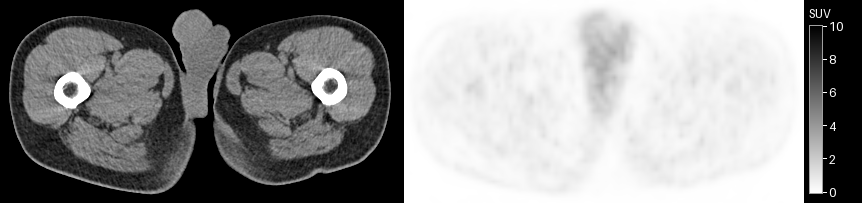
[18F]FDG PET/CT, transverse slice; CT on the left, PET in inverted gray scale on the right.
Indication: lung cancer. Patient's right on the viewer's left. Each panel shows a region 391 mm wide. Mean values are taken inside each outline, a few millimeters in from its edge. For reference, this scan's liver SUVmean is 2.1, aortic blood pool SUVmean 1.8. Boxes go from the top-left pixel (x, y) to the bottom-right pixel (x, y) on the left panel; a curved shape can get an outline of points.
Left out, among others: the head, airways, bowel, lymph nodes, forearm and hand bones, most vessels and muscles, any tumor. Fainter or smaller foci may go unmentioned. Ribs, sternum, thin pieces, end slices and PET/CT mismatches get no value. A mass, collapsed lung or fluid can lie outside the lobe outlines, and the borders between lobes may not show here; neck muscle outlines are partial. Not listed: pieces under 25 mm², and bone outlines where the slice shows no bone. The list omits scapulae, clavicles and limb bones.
Upper thighs.
Anatomy and uptake:
Left gluteus maximus: (275, 118) to (338, 158); mean SUV 0.6
Right gluteus maximus: (66, 122) to (144, 168); mean SUV 0.6